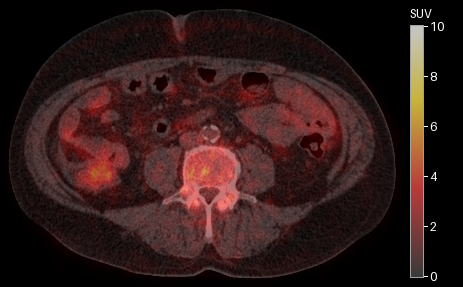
18F-FDG PET/CT, axial view; PET fused with CT.
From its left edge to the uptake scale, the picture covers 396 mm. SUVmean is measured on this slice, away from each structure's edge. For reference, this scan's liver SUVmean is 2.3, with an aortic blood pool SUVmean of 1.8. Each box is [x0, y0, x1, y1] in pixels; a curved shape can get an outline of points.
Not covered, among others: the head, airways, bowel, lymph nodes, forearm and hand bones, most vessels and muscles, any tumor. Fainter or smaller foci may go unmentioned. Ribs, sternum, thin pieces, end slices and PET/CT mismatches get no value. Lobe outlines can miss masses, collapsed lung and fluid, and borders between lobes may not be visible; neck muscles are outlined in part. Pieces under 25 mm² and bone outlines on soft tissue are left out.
The slice passes through the abdomen.
Aorta at [207, 126, 218, 138]. The right common iliac artery is at [201, 126, 209, 138]. The IVC is at [181, 131, 201, 145], mean SUV 1.9, below the liver. The left paraspinal muscles are at [216, 206, 277, 256], mean SUV 0.9. Right paraspinal muscles, [142, 208, 203, 255], mean SUV 1.0. The left psoas muscle is at [239, 146, 272, 192], mean SUV 1.1. Right psoas muscle [145, 148, 178, 192]: mean SUV 1.1. The vertebrae (parts of two levels) are at outline 199,146 217,146 234,154 240,169 234,187 255,199 252,202 238,198 231,208 223,198 216,199 209,213 211,236 205,236 207,206 198,196 189,205 181,201 162,202 184,184 185,154 and [218, 202, 226, 208], mean SUV 3.3.
There is increased uptake outside the named organs at [89, 164, 110, 180] (SUV up to 5.2 here).